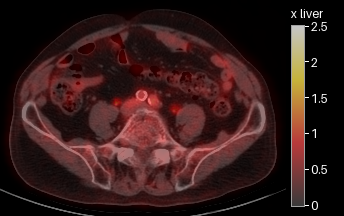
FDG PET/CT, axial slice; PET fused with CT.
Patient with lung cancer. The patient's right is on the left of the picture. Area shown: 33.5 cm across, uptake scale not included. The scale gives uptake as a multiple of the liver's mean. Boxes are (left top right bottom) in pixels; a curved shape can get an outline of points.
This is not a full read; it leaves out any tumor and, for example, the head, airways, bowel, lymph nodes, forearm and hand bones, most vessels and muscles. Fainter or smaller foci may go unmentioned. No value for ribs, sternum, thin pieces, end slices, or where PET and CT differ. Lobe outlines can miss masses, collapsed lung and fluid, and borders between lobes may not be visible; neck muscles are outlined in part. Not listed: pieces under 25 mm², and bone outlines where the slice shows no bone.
Pelvic level.
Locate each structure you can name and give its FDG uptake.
[{"structure": "left common iliac artery", "location": "(148 95 160 107)"}, {"structure": "right common iliac artery", "location": "(136 90 146 100)"}, {"structure": "left common iliac vein", "location": "(137 103 147 108)"}, {"structure": "right common iliac vein", "location": "(120 100 136 115)"}, {"structure": "left deep back muscles", "location": "(148 169 173 194)", "uptake": "mean uptake 0.3 times the liver's"}, {"structure": "right deep back muscles", "location": "(112 166 137 194)", "uptake": "mean uptake 0.3 times the liver's"}, {"structure": "left gluteus medius", "location": "outline 249,135 256,135 251,146 207,177 198,177 198,170 207,159", "uptake": "mean uptake 0.3 times the liver's"}, {"structure": "right gluteus medius", "location": "outline 26,126 80,159 88,169 87,176 80,176 61,164 28,135", "uptake": "mean uptake 0.3 times the liver's"}, {"structure": "left psoas", "location": "(176 105 203 139)", "uptake": "mean uptake 0.4 times the liver's"}, {"structure": "left iliacus", "location": "(204 133 227 145)"}, {"structure": "right psoas", "location": "(90 103 116 136)", "uptake": "mean uptake 0.3 times the liver's"}, {"structure": "right iliopsoas", "location": "(72 139 84 143)"}, {"structure": "left ilium", "location": "outline 255,103 263,107 262,129 208,155 195,170 193,183 177,190 175,177 184,168 192,150 213,148 227,141 251,117 256,116 252,111", "uptake": "mean uptake 0.3 times the liver's"}, {"structure": "right ilium", "location": "outline 28,101 34,103 45,127 62,142 70,146 92,147 96,160 110,176 108,189 92,181 91,171 79,155 23,120 22,109", "uptake": "mean uptake 0.3 times the liver's"}, {"structure": "sacrum", "location": "(93 143 130 158) and (160 146 187 161)"}, {"structure": "vertebra", "location": "(113 110 178 146) and (121 155 132 164) and (153 155 164 166)", "uptake": "mean uptake 0.6 times the liver's"}]